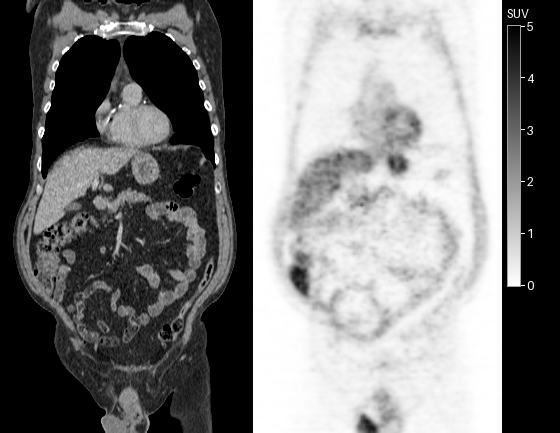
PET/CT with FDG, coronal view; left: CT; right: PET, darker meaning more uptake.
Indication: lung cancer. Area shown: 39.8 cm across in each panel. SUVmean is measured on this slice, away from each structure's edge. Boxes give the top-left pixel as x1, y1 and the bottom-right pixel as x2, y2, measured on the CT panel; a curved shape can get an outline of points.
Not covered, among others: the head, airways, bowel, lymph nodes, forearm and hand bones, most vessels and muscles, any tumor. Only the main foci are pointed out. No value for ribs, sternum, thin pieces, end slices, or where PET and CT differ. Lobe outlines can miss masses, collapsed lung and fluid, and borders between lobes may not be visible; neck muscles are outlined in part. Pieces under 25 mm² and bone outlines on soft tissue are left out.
The plane lies in the middle of the trunk.
[{"structure": "gallbladder", "location": "x1=65 y1=202 x2=80 y2=209", "uptake": "SUVmean about 0.9, below the liver"}, {"structure": "liver", "location": "outline 113,146 135,148 139,153 130,156 119,170 114,173 99,171 98,175 95,175 89,186 86,187 84,194 73,198 65,204 64,213 56,222 39,233 34,233 34,219 38,202 45,188 48,172 54,169 59,164 60,159 70,154 74,148 112,148 and x1=103 y1=184 x2=112 y2=190", "uptake": "SUVmean about 2.2"}, {"structure": "left lower lobe", "location": "x1=169 y1=109 x2=213 y2=162", "uptake": "SUVmean about 0.2, well below the liver"}, {"structure": "right lower lobe", "location": "outline 70,141 75,141 59,150 48,163 43,175 41,171 41,157 43,154 63,142"}, {"structure": "right middle lobe", "location": "x1=41 y1=97 x2=101 y2=153", "uptake": "SUVmean about 0.3, well below the liver"}, {"structure": "left upper lobe", "location": "x1=123 y1=32 x2=203 y2=132", "uptake": "SUVmean about 0.3, well below the liver"}, {"structure": "right upper lobe", "location": "x1=52 y1=36 x2=119 y2=100", "uptake": "SUVmean about 0.3, well below the liver"}, {"structure": "pancreas", "location": "x1=106 y1=187 x2=150 y2=213", "uptake": "SUVmean about 1.3, below the liver"}, {"structure": "stomach", "location": "x1=131 y1=152 x2=158 y2=183", "uptake": "SUVmean about 2.3; within 1 cm of its outline or inside it: peak SUV 4.2 in this picture"}, {"structure": "myocardium", "location": "x1=130 y1=103 x2=171 y2=143", "uptake": "SUVmean about 1.9, similar to the liver"}, {"structure": "right atrium", "location": "x1=93 y1=97 x2=113 y2=140", "uptake": "SUVmean about 1.0, below the liver"}, {"structure": "left ventricle", "location": "x1=139 y1=109 x2=164 y2=138", "uptake": "SUVmean about 1.9, similar to the liver"}, {"structure": "right ventricle", "location": "x1=112 y1=92 x2=142 y2=145", "uptake": "SUVmean about 1.4, below the liver"}, {"structure": "aorta", "location": "x1=111 y1=82 x2=114 y2=87"}, {"structure": "portal and splenic vein", "location": "x1=92 y1=176 x2=98 y2=188"}, {"structure": "pulmonary artery", "location": "x1=122 y1=82 x2=141 y2=98", "uptake": "SUVmean about 1.2, below the liver"}, {"structure": "sternum", "location": "x1=102 y1=21 x2=144 y2=35"}, {"structure": "right ribs", "location": "x1=74 y1=36 x2=82 y2=40 and x1=62 y1=47 x2=68 y2=53 and x1=52 y1=62 x2=58 y2=70 and x1=49 y1=81 x2=54 y2=89 and x1=45 y1=103 x2=49 y2=111 and x1=38 y1=127 x2=44 y2=138 and x1=37 y1=157 x2=40 y2=170"}, {"structure": "left ribs", "location": "x1=168 y1=34 x2=173 y2=38 and x1=182 y1=47 x2=189 y2=53 and x1=193 y1=60 x2=199 y2=68 and x1=198 y1=81 x2=204 y2=89 and x1=204 y1=101 x2=211 y2=110 and x1=212 y1=124 x2=216 y2=134 and x1=214 y1=154 x2=217 y2=162 and x1=215 y1=182 x2=220 y2=192"}]
There is a focus of increased uptake in the region below the hip bones, right of the midline (peak SUV 4.6 in this picture), at x1=110 y1=420 x2=121 y2=432.
There is increased uptake outside the named organs at x1=39 y1=268 x2=50 y2=286 (peak SUV 4.7 in this picture).